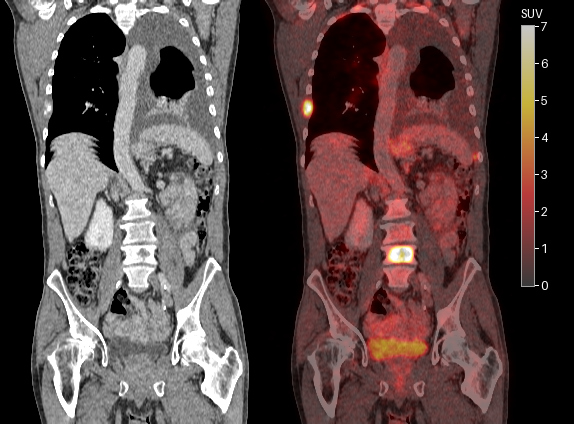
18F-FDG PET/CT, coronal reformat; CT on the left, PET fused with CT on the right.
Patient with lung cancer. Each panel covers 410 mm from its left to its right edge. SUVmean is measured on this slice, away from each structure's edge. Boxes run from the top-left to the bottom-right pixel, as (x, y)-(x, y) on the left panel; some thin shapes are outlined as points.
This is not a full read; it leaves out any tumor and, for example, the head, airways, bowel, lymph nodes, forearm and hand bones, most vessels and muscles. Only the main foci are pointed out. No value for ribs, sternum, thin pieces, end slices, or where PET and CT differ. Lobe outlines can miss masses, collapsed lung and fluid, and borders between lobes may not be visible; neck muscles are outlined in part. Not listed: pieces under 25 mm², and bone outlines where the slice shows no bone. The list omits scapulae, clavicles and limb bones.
The plane lies in the back part of the trunk.
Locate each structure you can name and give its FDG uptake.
Left adrenal gland: (140, 159)-(152, 172). Left kidney: (169, 173)-(175, 179). Right kidney (85, 199)-(112, 250): SUVmean 1.4. Liver, (46, 154)-(108, 241), SUVmean 1.3. The left lower lobe is at (149, 66)-(172, 97), SUVmean 0.5. Right lower lobe, (44, 64)-(117, 170), SUVmean 0.5. Right middle lobe at (53, 96)-(59, 100). Left upper lobe (158, 43)-(193, 102): SUVmean 0.3. The right upper lobe is at (52, 13)-(124, 95), SUVmean 0.4. The spleen is at (140, 126)-(211, 164), SUVmean 1.5. Stomach (133, 139)-(153, 157): SUVmean 2.7. The aorta is at (113, 45)-(146, 190), SUVmean 1.3. Left iliac or femoral artery at (158, 272)-(169, 290). Left iliac or femoral vein, outline (151, 272) (157, 276) (162, 288) (169, 293) (172, 300) (171, 305) (165, 305) (160, 291) (156, 290) (149, 282) (149, 274), SUVmean 1.0. Right iliac or femoral vein at outline (119, 266) (122, 270) (122, 275) (120, 276) (120, 279) (115, 281) (106, 310) (102, 312) (102, 306) (104, 305) (104, 302) (107, 299) (107, 296) (116, 278) (119, 275). The inferior vena cava is at (115, 195)-(117, 198). Left gluteus medius, (207, 272)-(235, 342), SUVmean 0.7. Right gluteus medius, (37, 298)-(54, 346), SUVmean 0.8. The left gluteus minimus is at (199, 295)-(220, 346), SUVmean 0.6. Right gluteus minimus, (51, 295)-(67, 340), SUVmean 0.6. The left iliopsoas is at (155, 218)-(202, 307), SUVmean 0.7. The right iliopsoas is at outline (116, 225) (122, 236) (120, 240) (118, 275) (101, 306) (95, 324) (90, 324) (76, 309) (69, 295) (85, 306) (89, 306) (95, 301) (98, 294) (102, 265) (112, 245), SUVmean 0.7. Left hip bone outline (210, 257) (215, 259) (220, 269) (215, 272) (213, 279) (201, 296) (198, 318) (201, 329) (204, 332) (203, 339) (190, 339) (181, 344) (177, 349) (179, 359) (176, 363) (172, 363) (172, 347) (174, 346) (174, 336) (176, 335) (177, 313) (185, 308) (200, 290) (207, 261) and (153, 381)-(163, 395) and (181, 358)-(187, 363): SUVmean 0.9. The right hip bone is at outline (53, 270) (58, 272) (63, 288) (73, 307) (87, 323) (98, 330) (105, 345) (107, 356) (105, 365) (101, 365) (100, 354) (91, 352) (84, 344) (71, 340) (71, 326) (69, 325) (65, 306) (60, 296) (46, 282) and (119, 381)-(128, 395), SUVmean 0.8. Vertebrae (parts of 7 levels), (106, 0)-(117, 3) and (119, 0)-(136, 7) and (139, 0)-(145, 3) and (115, 6)-(134, 22) and (118, 23)-(131, 31) and (123, 199)-(149, 219) and (120, 221)-(154, 243) and (121, 246)-(156, 264) and (124, 266)-(152, 286), SUVmean 1.9 away from the focus. Right ribs: (90, 6)-(108, 12) and (68, 17)-(75, 23) and (57, 34)-(62, 40) and (52, 51)-(56, 59) and (48, 69)-(53, 76) and (46, 84)-(51, 93) and (44, 105)-(50, 113) and (43, 128)-(47, 140) and (41, 156)-(43, 164) and (49, 195)-(53, 205). Left ribs at (152, 6)-(167, 12) and (137, 9)-(145, 16) and (180, 19)-(187, 25) and (193, 38)-(198, 46) and (200, 56)-(205, 65) and (205, 73)-(209, 80) and (207, 86)-(211, 95) and (210, 105)-(214, 115) and (215, 128)-(219, 138) and (218, 152)-(221, 160) and (215, 186)-(218, 192).
A focus of increased uptake lies in the spine, at (128, 246)-(152, 262); peak above SUV 7, the top of the scale. Focal uptake in the chest, right of the midline, next to the right lower lobe, at (41, 99)-(53, 115): peak SUV 6.9 in this picture.
There is also increased uptake at (137, 341)-(163, 352) and (115, 340)-(134, 357) (brightest of these: peak SUV 4.6 in this picture).